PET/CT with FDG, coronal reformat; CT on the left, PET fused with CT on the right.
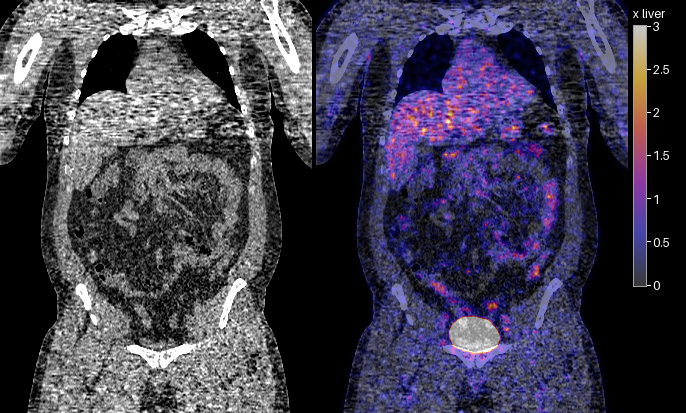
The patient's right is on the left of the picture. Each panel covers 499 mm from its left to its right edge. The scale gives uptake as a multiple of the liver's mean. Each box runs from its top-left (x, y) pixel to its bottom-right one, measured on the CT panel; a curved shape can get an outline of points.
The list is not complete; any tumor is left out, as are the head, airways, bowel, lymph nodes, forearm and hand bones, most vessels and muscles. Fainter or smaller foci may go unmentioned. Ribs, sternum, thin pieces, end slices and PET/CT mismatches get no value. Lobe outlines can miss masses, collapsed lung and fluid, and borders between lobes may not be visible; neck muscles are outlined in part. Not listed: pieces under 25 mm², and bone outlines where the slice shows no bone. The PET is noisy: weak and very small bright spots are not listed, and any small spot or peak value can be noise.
The plane lies in the middle of the trunk.
The bladder is at (139, 337) to (174, 348), peak above the display maximum of 3 x liver. Gallbladder (102, 144) to (116, 157): about 0.2 x liver. Liver, (69, 92) to (185, 191), here 1.0 times the whole liver's mean. Middle lobe of the right lung (79, 69) to (129, 103): about 0.2 x liver. Upper lobe of the left lung, outline (193, 32) (202, 32) (217, 45) (228, 66) (228, 74) (239, 110) (229, 103) (227, 100) (228, 94) (196, 68) (186, 52) (182, 38), about 0.2 x liver. Upper lobe of the right lung, (87, 35) to (134, 71), about 0.2 x liver. Pancreas, outline (175, 146) (186, 148) (186, 159) (182, 162) (172, 162) (171, 160) (161, 162) (153, 175) (143, 183) (145, 187) (144, 194) (136, 195) (133, 192) (131, 183) (138, 173) (141, 161) (155, 149) (174, 148), about 0.6 x liver. The stomach with its contents is at (177, 119) to (207, 141), about 0.8 x liver; within 1 cm of its outline or inside it: up to 2.7 x liver. The heart muscle is at outline (185, 69) (199, 70) (210, 78) (215, 86) (215, 99) (207, 109) (201, 112) (178, 112) (171, 109) (165, 97) (164, 91) (170, 92) (173, 99) (183, 107) (201, 107) (206, 102) (209, 96) (209, 88) (201, 77) (196, 75) (188, 75) (182, 78) (175, 77) (175, 73) (178, 70), about 0.7 x liver. Right atrium (126, 66) to (157, 103): about 1.0 x liver. The left ventricle is at (164, 76) to (208, 106), about 0.8 x liver. Right ventricle, (151, 91) to (170, 110), about 0.7 x liver. Aorta (138, 45) to (169, 85): about 0.8 x liver. The left iliac artery is at (185, 313) to (192, 320). The right iliac artery is at (122, 312) to (128, 318). The left iliac or femoral vein is at (185, 319) to (194, 336). Right iliac or femoral vein at (121, 319) to (128, 334). Portal or splenic vein at (156, 165) to (171, 172). Pulmonary artery, (158, 48) to (175, 66), about 0.8 x liver. Left gluteus medius, (236, 299) to (259, 334), about 0.3 x liver. Left gluteus minimus (230, 296) to (245, 327): about 0.2 x liver. Right gluteus minimus: (77, 303) to (79, 307). Left iliopsoas muscle (192, 284) to (232, 377): about 0.3 x liver. Right iliopsoas muscle (91, 294) to (123, 342) and (83, 351) to (102, 375): about 0.2 x liver. The left pubis is at (160, 344) to (195, 368), about 1.0 x liver. The left iliac bone is at outline (237, 278) (245, 281) (245, 285) (237, 290) (232, 297) (225, 326) (219, 327) (221, 313) (226, 307) (230, 296) (230, 287), about 0.5 x liver. The right pubis is at (127, 344) to (157, 368), about 0.8 x liver. Right iliac bone (76, 284) to (90, 308) and (91, 315) to (95, 324): about 0.4 x liver. Left clavicle (168, 6) to (192, 24): about 0.4 x liver. Right clavicle (122, 9) to (147, 25): about 0.4 x liver. Left humerus outline (260, 0) (276, 0) (277, 15) (296, 53) (298, 72) (294, 72) (289, 68) (278, 49) (268, 16) (261, 6): about 0.2 x liver. Right humerus (13, 32) to (40, 84): about 0.3 x liver. The sternum is at (140, 16) to (175, 33). Right ribs: (120, 25) to (131, 34) and (104, 34) to (109, 40) and (92, 50) to (96, 56) and (82, 69) to (85, 77) and (75, 89) to (79, 99) and (70, 111) to (74, 119) and (63, 136) to (67, 144) and (65, 165) to (70, 173). Left ribs at (186, 23) to (195, 31) and (207, 32) to (212, 37) and (219, 47) to (224, 53) and (229, 66) to (232, 74) and (235, 86) to (238, 96) and (241, 104) to (246, 113) and (249, 127) to (252, 137) and (251, 157) to (255, 166).
Increased uptake in or close to the bladder lies at (133, 316) to (182, 353); peak above the display maximum of 3 x liver. The bladder's uptake reaches beyond its CT outline.